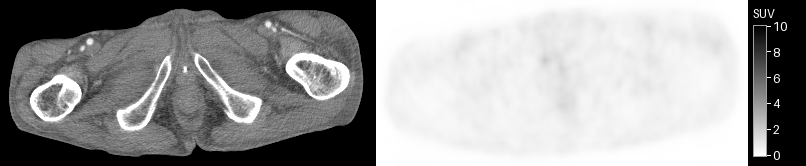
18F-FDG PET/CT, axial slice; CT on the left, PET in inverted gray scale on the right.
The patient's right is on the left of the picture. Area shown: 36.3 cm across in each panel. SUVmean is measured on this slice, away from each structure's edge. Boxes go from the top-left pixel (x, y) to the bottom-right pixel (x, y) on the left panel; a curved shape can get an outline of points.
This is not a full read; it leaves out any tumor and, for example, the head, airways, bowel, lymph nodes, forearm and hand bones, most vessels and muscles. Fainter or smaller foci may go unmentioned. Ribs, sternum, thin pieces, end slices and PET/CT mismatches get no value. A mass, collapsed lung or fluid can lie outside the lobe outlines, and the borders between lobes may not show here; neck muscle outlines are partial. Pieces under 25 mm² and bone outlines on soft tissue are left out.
Pelvic level.
Anatomy and uptake:
Left gluteus maximus: (214, 104) to (336, 143); mean SUV 0.5
Right gluteus maximus: (61, 121) to (173, 150); mean SUV 0.5
Left iliopsoas muscle: (283, 37) to (301, 54); mean SUV 0.5
Right iliopsoas muscle: (68, 67) to (76, 76)
Left ischiopubic ramus and ischium: outline (192, 54) (205, 58) (229, 88) (261, 100) (251, 122) (238, 122) (228, 116) (211, 84) (195, 65); mean SUV 0.5
Right ischiopubic ramus and ischium: outline (168, 55) (170, 71) (150, 119) (139, 130) (125, 130) (118, 122) (117, 112) (136, 103) (148, 91); mean SUV 0.5
Left femur: (285, 52) to (349, 100); mean SUV 0.3
Right femur: (30, 74) to (81, 122); mean SUV 0.3